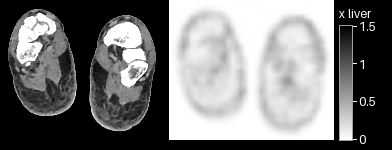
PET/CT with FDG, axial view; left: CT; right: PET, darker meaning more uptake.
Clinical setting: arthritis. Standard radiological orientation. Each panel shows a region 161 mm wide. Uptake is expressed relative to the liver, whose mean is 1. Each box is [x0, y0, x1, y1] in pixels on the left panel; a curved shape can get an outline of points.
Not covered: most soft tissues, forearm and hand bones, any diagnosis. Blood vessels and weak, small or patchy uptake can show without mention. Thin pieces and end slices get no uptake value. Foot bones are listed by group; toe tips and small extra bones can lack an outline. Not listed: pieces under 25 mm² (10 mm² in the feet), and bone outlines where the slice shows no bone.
Ankle or foot level.
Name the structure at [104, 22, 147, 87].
Left tarsal bones, mean uptake 0.1 times the liver's.
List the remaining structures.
Right tarsal bones: [16, 13, 57, 65]; mean uptake 0.1 times the liver's